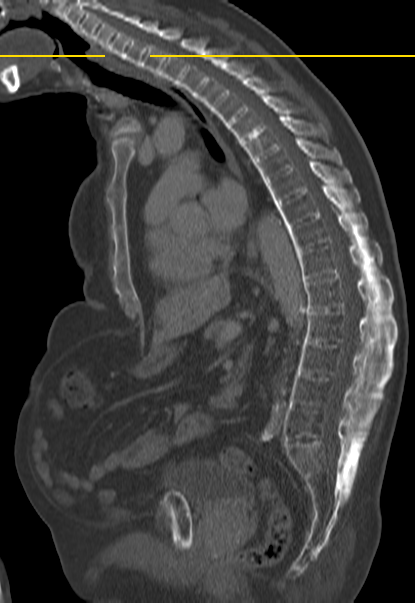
The yellow line on this side view shows where the following axial slice lies.
The slice is at C7.
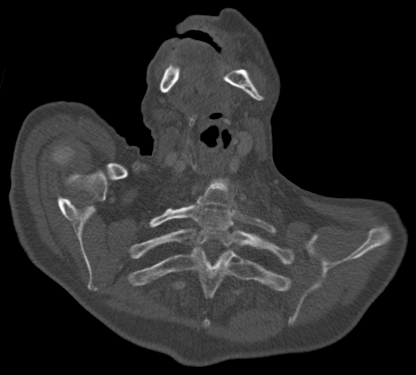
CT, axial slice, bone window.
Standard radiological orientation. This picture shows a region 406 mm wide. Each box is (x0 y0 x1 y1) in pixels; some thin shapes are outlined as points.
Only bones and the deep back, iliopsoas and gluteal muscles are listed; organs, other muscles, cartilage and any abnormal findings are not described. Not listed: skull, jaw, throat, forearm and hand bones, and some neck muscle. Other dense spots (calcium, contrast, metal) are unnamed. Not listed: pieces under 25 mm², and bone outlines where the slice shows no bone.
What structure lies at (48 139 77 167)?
Right humerus.
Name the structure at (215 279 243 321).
Left paraspinal muscles.
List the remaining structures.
Part of T4: (203 319 210 326)
Right clavicle: (104 163 127 180)
Part of T1: (192 208 233 230)
Left scapula: outline 379,226 386,226 391,238 361,256 331,268 326,275 326,289 321,287 319,294 311,291 312,301 308,300 307,294 298,314 293,315 304,291 319,279 317,275 321,276 320,262 310,261 305,247 307,242 316,237 317,253 324,254 331,261 340,260 354,251 370,230
Right ribs: (151 217 160 225) and outline 170,235 176,240 168,239 160,242 137,258 131,255 131,248 137,243 and (129 255 188 284)
Right paraspinal muscles: (169 273 203 318)
C7: (197 182 234 207)
Part of C6: (214 179 228 182)
Part of T3: (177 250 250 298)
Right scapula: outline 101,165 110,177 107,178 110,180 105,199 92,203 95,212 83,230 83,246 95,287 90,289 88,269 72,225 59,208 57,190 78,207 91,197 87,193 84,195 83,190 71,191 63,181 75,173 90,174
Left ribs: (261 222 274 232) and outline 246,234 273,243 281,250 291,251 293,259 290,262 283,262 271,251 246,243 244,239 and (238 259 290 290)
Part of T2: (191 230 208 250) and (217 233 236 247) and (220 250 233 256)